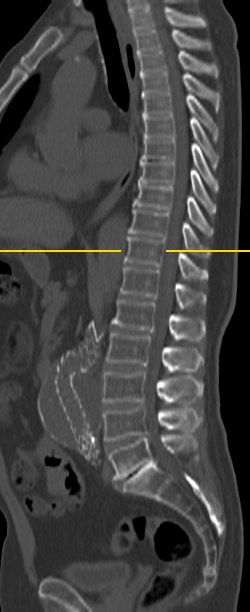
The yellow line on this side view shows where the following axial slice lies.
The slice is at T11.
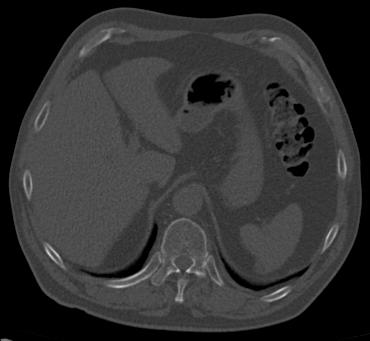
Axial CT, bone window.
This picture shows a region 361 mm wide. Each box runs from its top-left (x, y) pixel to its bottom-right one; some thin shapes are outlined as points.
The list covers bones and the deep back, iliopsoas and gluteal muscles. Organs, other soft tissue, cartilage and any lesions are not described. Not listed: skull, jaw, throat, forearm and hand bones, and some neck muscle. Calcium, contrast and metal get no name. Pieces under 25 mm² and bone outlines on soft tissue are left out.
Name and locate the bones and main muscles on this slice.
Part of T10: (174, 279) to (187, 301). T11 vertebra: (151, 219) to (207, 286). The left 7th rib is at (311, 74) to (331, 109). Left 8th rib: (338, 149) to (346, 176). The left 9th rib is at (322, 223) to (338, 251). Left 10th rib at (262, 285) to (291, 301). Left 11th rib at (207, 257) to (223, 285). Right 8th rib at (34, 102) to (49, 130). Right 9th rib at (24, 169) to (32, 198). Right 10th rib at (44, 242) to (64, 268). The right 11th rib is at outline (157, 253) (160, 263) (150, 276) (124, 287) (104, 284) (108, 280) (126, 279) (140, 272). Left deep back muscles: (185, 282) to (250, 313). The right deep back muscles are at (105, 283) to (174, 307).